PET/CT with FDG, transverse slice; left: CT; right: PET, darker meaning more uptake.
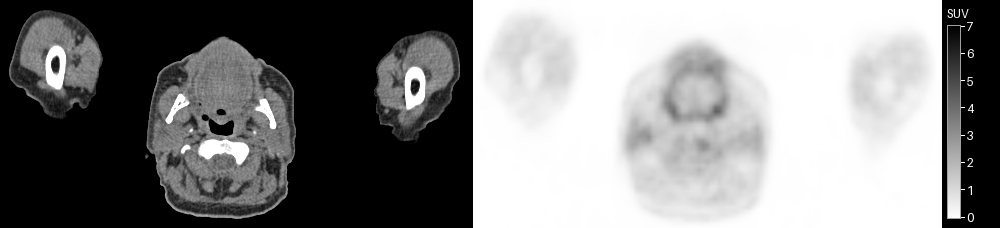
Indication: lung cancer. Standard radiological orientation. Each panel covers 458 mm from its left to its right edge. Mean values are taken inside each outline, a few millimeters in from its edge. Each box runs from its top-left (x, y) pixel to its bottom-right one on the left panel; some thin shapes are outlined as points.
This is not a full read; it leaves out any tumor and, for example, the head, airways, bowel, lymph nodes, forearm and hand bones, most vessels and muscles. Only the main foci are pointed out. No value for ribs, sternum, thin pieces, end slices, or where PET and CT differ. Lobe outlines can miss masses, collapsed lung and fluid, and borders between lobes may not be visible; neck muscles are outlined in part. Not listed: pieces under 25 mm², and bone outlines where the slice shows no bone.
Level of the upper cervical spine.
| Structure | Location | Uptake |
|---|---|---|
| left humerus | (405, 66) to (424, 109) | SUVmean about 0.5 |
| right humerus | (46, 45) to (65, 89) | SUVmean about 0.6 |
| cervical vertebrae (parts of two levels) | (202, 140) to (247, 162) and (182, 145) to (189, 152) | SUVmean about 2.3 |